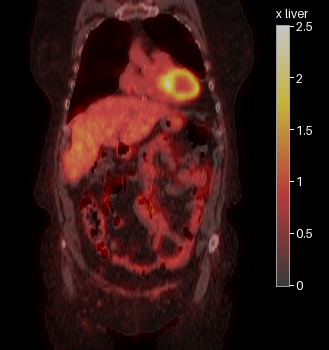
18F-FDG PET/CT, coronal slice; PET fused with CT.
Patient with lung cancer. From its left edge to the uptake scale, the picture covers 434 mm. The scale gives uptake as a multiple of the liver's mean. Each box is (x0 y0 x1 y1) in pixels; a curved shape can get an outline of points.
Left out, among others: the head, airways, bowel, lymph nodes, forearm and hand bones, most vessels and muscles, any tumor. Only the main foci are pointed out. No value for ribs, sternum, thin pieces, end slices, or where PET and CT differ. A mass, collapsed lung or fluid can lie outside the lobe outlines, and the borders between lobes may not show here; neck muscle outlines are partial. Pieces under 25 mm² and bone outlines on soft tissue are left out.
The plane lies in the front part of the trunk.
Outlined structures:
- Liver: (65 97 173 186); mean uptake on this slice 1.0 times the whole liver's mean
- Lower lobe of the right lung: outline 86,97 94,97 94,99 92,99 88,105 85,105 84,108 81,108 80,111 76,111 75,115 72,115 69,121 67,121 69,106 80,103 81,100 85,100 and (96 94 105 96)
- Middle lobe of the right lung: (70 59 124 105); about 0.2 x liver
- Upper lobe of the left lung: (144 16 204 77); about 0.1 x liver
- Upper lobe of the right lung: (81 19 130 61); about 0.1 x liver
- Stomach with its contents: (160 116 181 133) and (122 150 131 158); about 0.7 x liver
- Heart muscle: outline 171,69 185,69 195,78 199,90 194,99 190,99 189,102 181,102 179,105 178,102 170,102 168,97 164,96 160,81 163,75 166,75; up to 2.3 x liver
- Right atrium: (118 62 140 96); about 0.8 x liver
- Left ventricle: (171 75 195 99); about 1.1 x liver
- Right ventricle: (139 56 175 102); about 0.8 x liver
- Aorta: (129 44 148 71); about 0.8 x liver
- Pulmonary artery: (152 50 164 58)
- Left iliac bone: (209 234 217 252)
- Right iliac bone: (62 241 64 246)
- Sternum: (120 3 151 18)
- Right ribs: (98 19 101 24) and (86 31 89 36) and (79 47 82 55) and (75 66 78 71) and (71 81 74 90) and (65 100 69 108)
- Left ribs: (174 12 179 21) and (185 25 189 30) and (196 41 199 49) and (204 62 207 71) and (209 81 212 90) and (215 103 219 111) and (218 128 222 133)